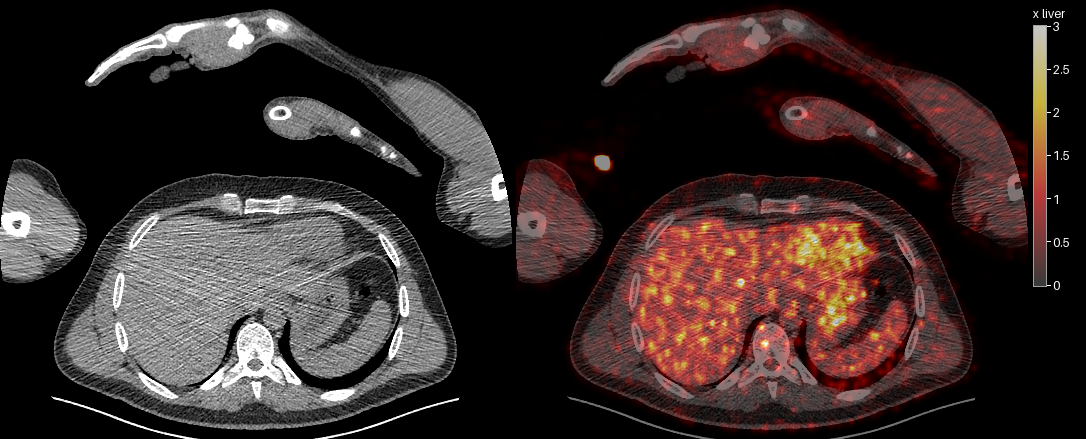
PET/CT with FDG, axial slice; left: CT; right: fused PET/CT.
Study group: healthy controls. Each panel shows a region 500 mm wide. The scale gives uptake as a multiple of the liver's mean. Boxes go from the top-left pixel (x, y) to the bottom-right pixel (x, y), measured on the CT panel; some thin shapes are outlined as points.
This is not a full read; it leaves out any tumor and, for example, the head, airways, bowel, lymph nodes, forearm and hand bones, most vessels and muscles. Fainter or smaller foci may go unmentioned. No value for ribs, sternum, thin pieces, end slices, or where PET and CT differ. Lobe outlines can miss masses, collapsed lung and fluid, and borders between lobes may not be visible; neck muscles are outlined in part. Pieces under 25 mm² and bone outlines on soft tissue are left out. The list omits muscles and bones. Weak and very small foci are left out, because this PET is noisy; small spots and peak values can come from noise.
Level of the lung bases and upper abdomen.
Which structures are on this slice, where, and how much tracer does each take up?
On this slice:
- Liver: (123, 215) to (324, 383); here 1.0 times the whole liver's mean
- Left lower lobe: outline (287, 323) (291, 324) (289, 348) (295, 362) (305, 372) (319, 378) (354, 372) (369, 361) (393, 334) (383, 362) (363, 380) (346, 388) (318, 388) (304, 382) (290, 368) (279, 348)
- Right lower lobe: (226, 316) to (246, 352)
- Left upper lobe: (390, 261) to (395, 272)
- Spleen: (293, 300) to (390, 375); mean uptake 0.9 times the liver's
- Stomach: (293, 280) to (349, 348); mean uptake 1.4 times the liver's; within 1 cm of its outline or inside it: peak above 3 times the liver's mean, the top of the scale
- Myocardium: (323, 239) to (344, 258); peak above 3 times the liver's mean, the top of the scale
- Right ventricle: (277, 218) to (339, 257); mean uptake 1.5 times the liver's
- Aorta: (264, 308) to (286, 329); mean uptake 0.8 times the liver's
- Inferior vena cava: (236, 295) to (252, 308)
A focus of increased uptake lies beside the right arm, where the CT shows air, at (79, 155) to (93, 169); peak above 3 times the liver's mean, the top of the scale. Tracer in an arm vein, in the injection line or on the skin can give uptake in or beside an arm.